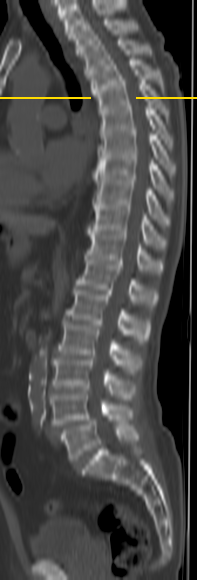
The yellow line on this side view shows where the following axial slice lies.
Level: T5.
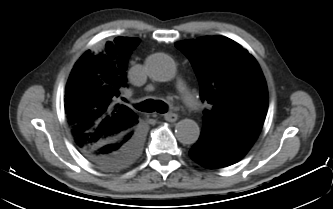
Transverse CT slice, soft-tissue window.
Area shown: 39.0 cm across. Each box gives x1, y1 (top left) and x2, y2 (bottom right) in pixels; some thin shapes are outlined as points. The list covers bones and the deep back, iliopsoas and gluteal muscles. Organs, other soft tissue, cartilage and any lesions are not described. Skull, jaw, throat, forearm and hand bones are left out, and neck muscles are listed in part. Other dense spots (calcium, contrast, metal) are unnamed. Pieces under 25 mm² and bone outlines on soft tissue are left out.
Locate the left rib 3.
At x1=222 y1=33 x2=255 y2=55.
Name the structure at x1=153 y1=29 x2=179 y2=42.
Sternum.
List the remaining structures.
Left paraspinal muscles: x1=169 y1=170 x2=196 y2=185
T5: x1=150 y1=127 x2=177 y2=154 and x1=149 y1=162 x2=179 y2=178
Left rib 5: x1=219 y1=158 x2=249 y2=175
Right scapula: outline 34,119 41,119 44,122 55,152 63,160 77,166 80,169 79,171 73,169 52,151 48,136 32,123
Left scapula: outline 289,127 296,128 296,132 282,141 279,150 274,155 244,176 243,173 245,171 254,168 278,149 283,133
Right rib 6: x1=141 y1=149 x2=150 y2=167
Left rib 4: x1=264 y1=105 x2=272 y2=134
Right rib 3: x1=88 y1=31 x2=118 y2=45
Part of T6: x1=169 y1=161 x2=175 y2=164
Right rib 4: x1=57 y1=86 x2=63 y2=122
Right paraspinal muscles: x1=134 y1=169 x2=160 y2=185
Right rib 5: outline 67,143 89,164 92,170 99,174 94,174 85,169 74,158